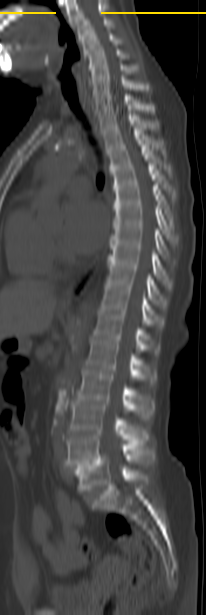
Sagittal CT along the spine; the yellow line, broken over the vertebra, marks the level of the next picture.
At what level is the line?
The line runs through the body of C2.
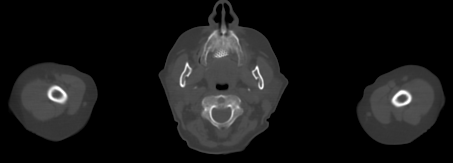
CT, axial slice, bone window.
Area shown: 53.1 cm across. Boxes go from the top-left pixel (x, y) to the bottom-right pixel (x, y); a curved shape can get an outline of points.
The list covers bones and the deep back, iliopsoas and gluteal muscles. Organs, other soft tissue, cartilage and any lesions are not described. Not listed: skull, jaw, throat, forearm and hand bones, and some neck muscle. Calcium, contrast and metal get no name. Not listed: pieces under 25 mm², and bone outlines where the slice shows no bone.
[{"structure": "C2 vertebra", "location": "(202, 95) to (242, 127)"}, {"structure": "left humerus", "location": "(391, 89) to (412, 107)"}, {"structure": "right humerus", "location": "(47, 85) to (66, 103)"}]